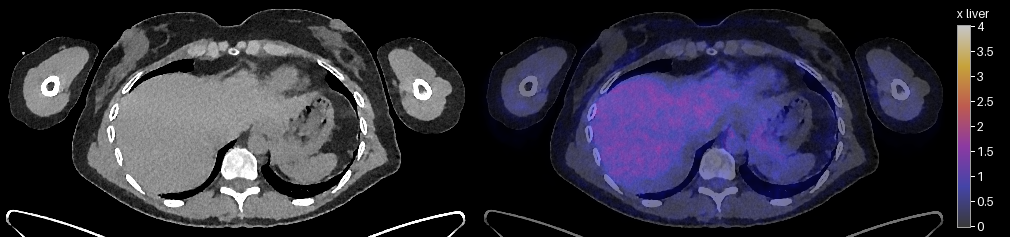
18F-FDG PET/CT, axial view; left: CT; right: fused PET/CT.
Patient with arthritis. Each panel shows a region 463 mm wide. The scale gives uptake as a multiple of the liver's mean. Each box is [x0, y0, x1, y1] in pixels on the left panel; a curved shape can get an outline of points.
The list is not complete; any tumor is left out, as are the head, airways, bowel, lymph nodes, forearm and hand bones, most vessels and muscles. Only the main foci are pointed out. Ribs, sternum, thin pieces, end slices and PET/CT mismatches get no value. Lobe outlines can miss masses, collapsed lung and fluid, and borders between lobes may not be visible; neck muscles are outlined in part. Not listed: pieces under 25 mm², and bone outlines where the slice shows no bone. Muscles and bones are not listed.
Lower chest and upper abdomen.
Liver [116, 65, 307, 193]: here 1.0 times the whole liver's mean. The left lower lobe is at outline 264,165 281,182 301,188 312,188 341,177 334,185 313,196 288,196 267,181 262,173 and [348, 94, 355, 104]. Right lower lobe at outline 227,145 229,147 221,157 217,174 206,187 188,197 164,196 183,194 205,185 215,170 219,152. The right middle lobe is at outline 182,59 191,60 191,65 186,70 176,68 175,70 161,71 136,82 147,72. The left upper lobe is at [327, 72, 350, 95]. Spleen [279, 152, 338, 184]: mean uptake 0.6 times the liver's. Stomach [265, 92, 335, 165]: mean uptake 0.7 times the liver's. Myocardium at [297, 78, 308, 89]. The right ventricle is at [266, 67, 296, 89]. The aorta is at [247, 134, 267, 153], mean uptake 0.8 times the liver's. Inferior vena cava: [218, 128, 232, 139].